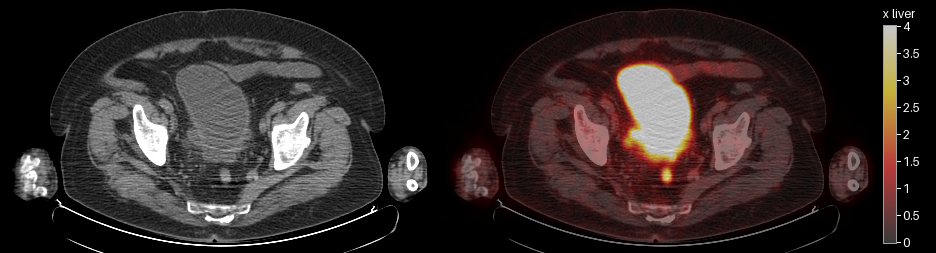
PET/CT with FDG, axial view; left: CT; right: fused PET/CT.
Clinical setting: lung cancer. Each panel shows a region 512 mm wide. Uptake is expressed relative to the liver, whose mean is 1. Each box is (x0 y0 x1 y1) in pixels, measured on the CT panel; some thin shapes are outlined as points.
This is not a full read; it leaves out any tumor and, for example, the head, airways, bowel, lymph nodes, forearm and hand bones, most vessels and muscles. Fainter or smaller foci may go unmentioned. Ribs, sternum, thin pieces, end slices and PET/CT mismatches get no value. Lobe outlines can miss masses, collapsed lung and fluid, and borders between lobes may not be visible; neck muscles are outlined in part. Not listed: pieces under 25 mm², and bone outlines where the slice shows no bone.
Pelvis.
Bladder, (176 65 248 134), peak above the display maximum of 4 x liver. Left external iliac or femoral artery at (274 102 284 110). The right external iliac artery is at (159 99 168 107). The left external iliac vein is at (260 118 268 133). Right external iliac vein at (164 103 172 114). The left gluteus maximus is at (249 170 342 220), about 0.3 x liver. Right gluteus maximus, (102 163 187 220), about 0.3 x liver. Left gluteus medius, (309 120 347 170), about 0.3 x liver. Right gluteus medius (89 112 129 162): about 0.3 x liver. Left gluteus minimus at outline 318,115 324,117 319,141 309,158 300,163 310,142 314,122. Right gluteus minimus, outline 116,107 125,110 127,129 142,152 142,157 136,155 120,137 113,117, about 0.3 x liver. The left iliopsoas muscle is at (275 98 320 123), about 0.3 x liver. Right iliopsoas muscle (124 94 166 126): about 0.5 x liver. Left iliac bone and acetabulum, (272 113 309 169), about 0.5 x liver. The right pelvic bone is at (133 105 167 165), about 0.7 x liver. Sacrum (187 202 249 222): about 0.5 x liver.
On PET there is increased uptake at (176 63 250 161), in or next to the bladder (peak above the display maximum of 4 x liver).
There is increased uptake at (222 167 230 181) and (203 153 219 160) (highest among them: up to 3.6 x liver).